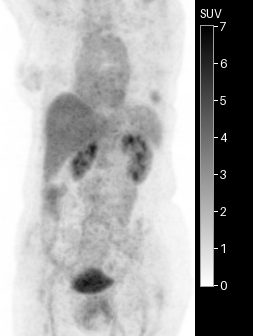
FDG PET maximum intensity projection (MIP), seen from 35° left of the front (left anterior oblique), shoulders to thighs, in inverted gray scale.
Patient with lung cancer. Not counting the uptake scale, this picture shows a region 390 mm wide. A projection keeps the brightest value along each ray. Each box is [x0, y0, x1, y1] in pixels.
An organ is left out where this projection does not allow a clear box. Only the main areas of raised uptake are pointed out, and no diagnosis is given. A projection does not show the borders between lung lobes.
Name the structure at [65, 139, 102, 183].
Right kidney, peak SUV 6.4 in this picture.
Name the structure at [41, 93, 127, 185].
Liver, projected value about SUV 3.3.
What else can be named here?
Heart: [68, 68, 127, 117]; peak SUV 3.7 in this picture
Left kidney: [115, 133, 153, 188]; peak SUV 6.3 in this picture
Urinary bladder: [71, 269, 114, 296]; peak SUV 6.6 in this picture
Spleen: [121, 104, 164, 153]; projected value about SUV 2.4